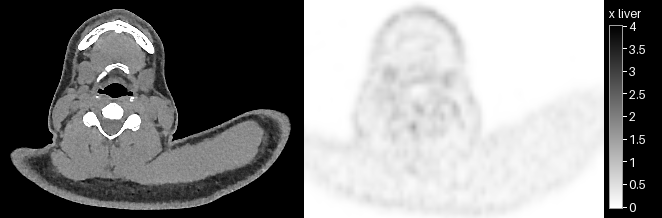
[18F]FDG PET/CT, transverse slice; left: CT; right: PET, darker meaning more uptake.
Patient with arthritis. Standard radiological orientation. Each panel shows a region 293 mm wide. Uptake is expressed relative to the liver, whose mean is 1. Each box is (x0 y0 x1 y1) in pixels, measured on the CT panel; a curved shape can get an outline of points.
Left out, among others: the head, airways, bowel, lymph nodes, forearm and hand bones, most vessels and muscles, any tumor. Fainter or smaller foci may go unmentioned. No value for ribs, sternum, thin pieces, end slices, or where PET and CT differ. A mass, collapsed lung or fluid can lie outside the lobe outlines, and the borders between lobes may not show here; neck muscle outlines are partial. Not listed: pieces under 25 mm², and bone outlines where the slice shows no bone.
Level of the middle cervical spine.
The cervical vertebrae (parts of two levels) are at (102 103 121 119) and outline 87,112 91,112 103,133 110,137 121,130 129,117 140,117 140,125 134,130 122,131 117,138 109,141 94,125 87,125 84,122 82,117.